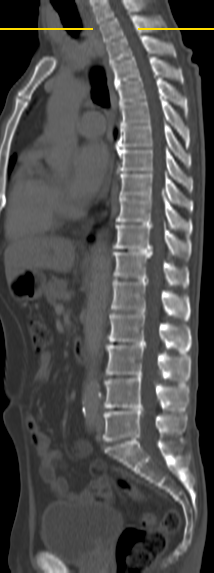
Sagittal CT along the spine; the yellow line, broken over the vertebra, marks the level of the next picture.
Level: T2.
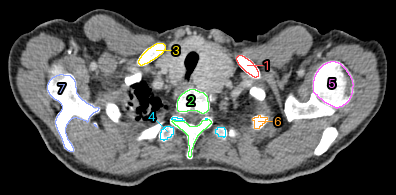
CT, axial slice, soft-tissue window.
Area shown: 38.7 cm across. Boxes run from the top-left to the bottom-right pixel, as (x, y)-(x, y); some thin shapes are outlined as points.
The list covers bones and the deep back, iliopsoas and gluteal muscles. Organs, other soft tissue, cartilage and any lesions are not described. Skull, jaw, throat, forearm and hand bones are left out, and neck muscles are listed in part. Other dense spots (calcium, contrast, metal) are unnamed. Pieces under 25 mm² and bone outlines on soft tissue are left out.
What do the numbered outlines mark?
1: left clavicle
2: T2
3: right clavicle
4: T3
5: left humerus
6: left rib 2
7: right scapula
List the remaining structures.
Left rib 1: (251, 89)-(264, 99)
Left rib 3: (228, 129)-(233, 135)
Right rib 1: (126, 75)-(140, 85)
Right rib 2: (108, 104)-(119, 120)
Right rib 3: (140, 122)-(163, 139)
Left scapula: (285, 93)-(336, 120) and (314, 127)-(336, 154)
Left paraspinal muscles: (197, 134)-(227, 156)
Right paraspinal muscles: (158, 134)-(185, 154)